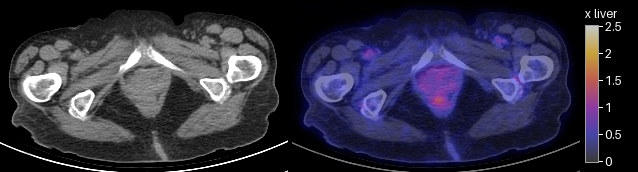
[18F]FDG PET/CT, axial slice; CT on the left, PET fused with CT on the right.
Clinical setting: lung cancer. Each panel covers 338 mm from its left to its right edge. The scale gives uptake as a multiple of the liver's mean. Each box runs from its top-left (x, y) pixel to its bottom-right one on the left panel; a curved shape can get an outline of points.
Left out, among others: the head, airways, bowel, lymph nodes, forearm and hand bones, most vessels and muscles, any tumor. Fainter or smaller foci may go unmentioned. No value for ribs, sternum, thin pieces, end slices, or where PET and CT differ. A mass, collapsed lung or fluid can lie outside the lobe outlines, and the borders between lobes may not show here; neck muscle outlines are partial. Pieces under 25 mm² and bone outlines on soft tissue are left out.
Pelvic level.
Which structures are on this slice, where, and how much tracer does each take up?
Anatomy and uptake:
- Left gluteus maximus: (180, 92) to (245, 138); about 0.2 x liver
- Right gluteus maximus: (45, 108) to (131, 141); about 0.3 x liver
- Left iliopsoas muscle: (221, 47) to (233, 58)
- Right iliopsoas muscle: (51, 62) to (66, 74)
- Left ischium: (200, 78) to (230, 101); about 0.5 x liver
- Left pubis: outline (149, 48) (182, 71) (171, 69) (152, 59) (147, 54)
- Right ischium: (69, 90) to (93, 119); about 0.5 x liver
- Right pubis: (119, 50) to (140, 73)
- Left femur: (226, 55) to (261, 82); about 0.4 x liver
- Right femur: (23, 73) to (61, 101); about 0.4 x liver